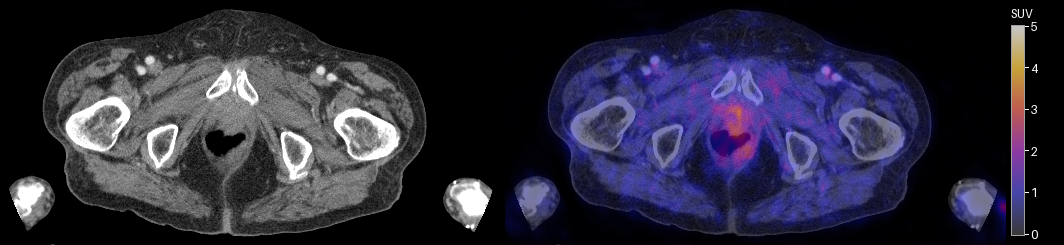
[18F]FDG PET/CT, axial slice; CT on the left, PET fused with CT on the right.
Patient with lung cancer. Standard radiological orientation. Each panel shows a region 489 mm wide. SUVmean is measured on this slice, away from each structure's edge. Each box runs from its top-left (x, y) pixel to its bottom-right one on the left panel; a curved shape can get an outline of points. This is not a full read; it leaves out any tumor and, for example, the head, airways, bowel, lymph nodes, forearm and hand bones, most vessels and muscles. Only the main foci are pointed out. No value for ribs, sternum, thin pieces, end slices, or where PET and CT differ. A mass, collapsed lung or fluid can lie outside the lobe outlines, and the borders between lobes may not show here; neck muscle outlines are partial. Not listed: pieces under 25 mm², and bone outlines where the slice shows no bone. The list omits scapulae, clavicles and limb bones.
Pelvis.
[{"structure": "left gluteus maximus", "location": "(247, 167) to (374, 220)", "uptake": "SUVmean about 0.8"}, {"structure": "right gluteus maximus", "location": "(86, 156) to (206, 216)", "uptake": "SUVmean about 0.8"}, {"structure": "left iliopsoas", "location": "(336, 89) to (357, 108)", "uptake": "SUVmean about 0.8"}, {"structure": "right iliopsoas", "location": "(112, 78) to (131, 99)", "uptake": "SUVmean about 0.7"}, {"structure": "left hip bone", "location": "(281, 132) to (311, 179) and (236, 69) to (258, 106)", "uptake": "SUVmean about 0.6"}, {"structure": "right hip bone", "location": "(147, 124) to (177, 168) and (206, 69) to (232, 100)", "uptake": "SUVmean about 0.5"}]